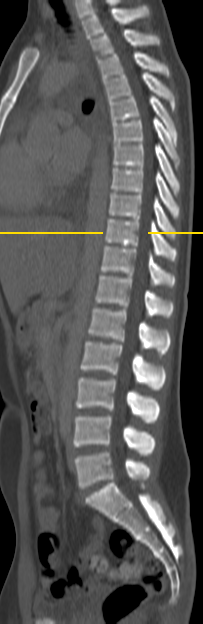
Sagittal CT along the spine; the yellow line, broken over the vertebra, marks the level of the next picture.
The slice is at T10.
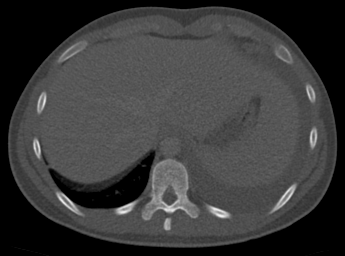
Transverse CT slice, bone window.
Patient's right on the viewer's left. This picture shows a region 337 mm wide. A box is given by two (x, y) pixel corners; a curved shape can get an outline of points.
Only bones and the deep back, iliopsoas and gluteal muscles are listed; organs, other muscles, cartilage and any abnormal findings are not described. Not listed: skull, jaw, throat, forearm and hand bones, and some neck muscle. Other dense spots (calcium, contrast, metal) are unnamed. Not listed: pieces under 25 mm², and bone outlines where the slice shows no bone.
| Structure | Location |
|---|---|
| part of T9 | (163, 219)-(170, 229) |
| T10 | (142, 159)-(198, 219) |
| left rib 6 | (276, 45)-(292, 62) |
| left rib 7 | (307, 83)-(315, 101) |
| left rib 8 | (310, 127)-(316, 147) |
| left rib 9 | (271, 182)-(296, 212) |
| left rib 10 | (210, 207)-(230, 218) |
| right rib 6 | (59, 40)-(85, 61) |
| right rib 7 | (37, 91)-(45, 112) |
| right rib 8 | (33, 137)-(39, 158) |
| right rib 9 | (56, 191)-(82, 215) |
| right rib 10 | (114, 202)-(135, 213) |
| left paraspinal muscles | (173, 213)-(225, 235) |
| right paraspinal muscles | (117, 213)-(162, 232) |